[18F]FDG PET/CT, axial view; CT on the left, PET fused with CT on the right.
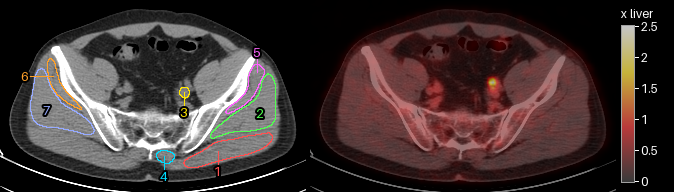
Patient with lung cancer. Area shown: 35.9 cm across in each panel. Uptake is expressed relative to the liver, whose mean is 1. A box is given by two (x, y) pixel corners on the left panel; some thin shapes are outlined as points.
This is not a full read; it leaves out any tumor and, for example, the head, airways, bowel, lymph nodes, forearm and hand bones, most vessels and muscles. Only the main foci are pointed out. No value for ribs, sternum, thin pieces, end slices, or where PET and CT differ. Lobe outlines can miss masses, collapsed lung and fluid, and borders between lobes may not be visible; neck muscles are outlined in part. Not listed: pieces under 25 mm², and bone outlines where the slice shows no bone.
Pelvic level.
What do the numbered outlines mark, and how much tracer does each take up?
1: left gluteus maximus, mean uptake 0.2 times the liver's
2: left gluteus medius, mean uptake 0.2 times the liver's
3: left iliac vein
4: left deep back muscles
5: left gluteus minimus, mean uptake 0.3 times the liver's
6: right gluteus minimus, mean uptake 0.3 times the liver's
7: right gluteus medius, mean uptake 0.3 times the liver's
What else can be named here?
Left iliac artery: (184, 79)-(191, 88)
Right iliac artery: (116, 87)-(122, 93)
Right iliac vein: (123, 85)-(130, 92)
Right deep back muscles: (125, 147)-(146, 163); mean uptake 0.3 times the liver's
Right gluteus maximus: (32, 125)-(117, 167); mean uptake 0.2 times the liver's
Left iliopsoas: (193, 51)-(247, 103); mean uptake 0.3 times the liver's
Right iliopsoas: (68, 53)-(116, 101); mean uptake 0.3 times the liver's
Left ilium: outline (252, 56) (254, 60) (248, 71) (243, 93) (219, 114) (203, 140) (194, 149) (185, 152) (183, 146) (189, 138) (197, 111) (218, 99) (233, 84); mean uptake 0.4 times the liver's
Right ilium: outline (55, 46) (59, 48) (79, 87) (91, 99) (107, 108) (111, 125) (120, 138) (119, 150) (114, 150) (104, 141) (85, 107) (64, 87) (59, 63) (51, 53); mean uptake 0.5 times the liver's
Sacrum: (109, 108)-(196, 158); mean uptake 0.4 times the liver's